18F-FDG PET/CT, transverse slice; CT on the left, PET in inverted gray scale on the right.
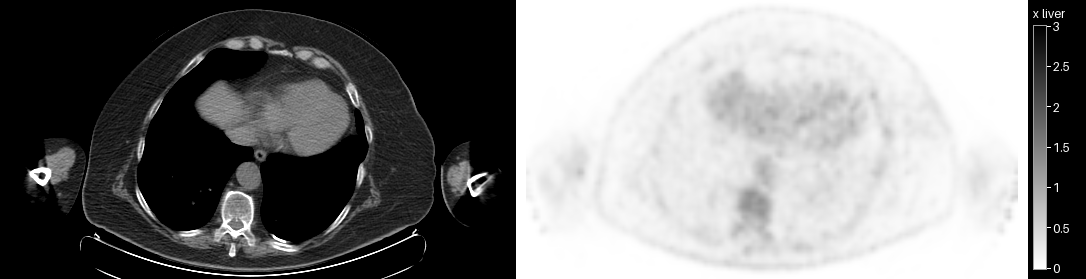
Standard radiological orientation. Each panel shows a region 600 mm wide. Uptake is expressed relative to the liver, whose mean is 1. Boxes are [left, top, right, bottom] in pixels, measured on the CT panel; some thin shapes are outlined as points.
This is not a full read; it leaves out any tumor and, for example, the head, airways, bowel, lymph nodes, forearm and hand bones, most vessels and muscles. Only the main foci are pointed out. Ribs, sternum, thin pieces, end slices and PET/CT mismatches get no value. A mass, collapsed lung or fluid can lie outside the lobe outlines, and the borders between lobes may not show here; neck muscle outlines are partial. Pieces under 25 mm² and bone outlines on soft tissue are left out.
Level of the lung bases and upper abdomen.
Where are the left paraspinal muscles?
At [237, 240, 270, 256].
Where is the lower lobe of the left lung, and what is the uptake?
At [261, 135, 366, 241]; about 0.3 x liver.
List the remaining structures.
Liver: [200, 84, 242, 127]
IVC: [228, 125, 259, 146]; about 0.7 x liver
Lower lobe of the right lung: [138, 103, 252, 229]; about 0.2 x liver
Right atrium: [252, 109, 275, 135]
Right paraspinal muscles: [193, 236, 228, 249]
Middle lobe of the right lung: [163, 48, 267, 104]; about 0.2 x liver
Aorta: [236, 162, 261, 189]; about 0.8 x liver
Heart muscle: outline 335,96 344,101 350,114 349,126 342,137 333,147 319,155 305,157 292,152 285,144 288,126 316,103; about 0.5 x liver
Right ventricle: [267, 80, 335, 129]; about 0.6 x liver
Vertebrae (parts of two levels): [214, 192, 255, 245] and [229, 244, 234, 256]; about 1.1 x liver
Right humerus: [30, 167, 50, 184]; about 0.2 x liver
Left ventricle: [296, 105, 343, 146]; about 0.6 x liver
Right ribs: [182, 62, 194, 75] and [149, 100, 161, 117] and [138, 140, 143, 159] and [136, 190, 153, 217] and [181, 230, 201, 235]
Left ribs: [348, 91, 358, 106] and [365, 126, 371, 143] and [356, 165, 362, 185] and [327, 207, 348, 232] and [269, 237, 296, 251]
Left humerus: [467, 176, 481, 195]
Upper lobe of the left lung: [356, 111, 364, 136]